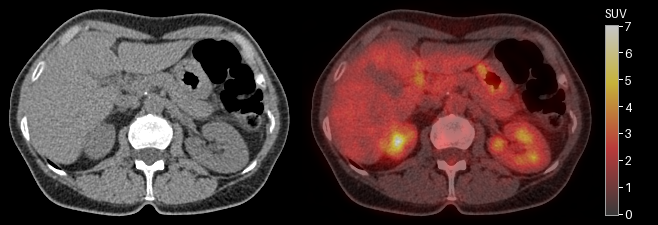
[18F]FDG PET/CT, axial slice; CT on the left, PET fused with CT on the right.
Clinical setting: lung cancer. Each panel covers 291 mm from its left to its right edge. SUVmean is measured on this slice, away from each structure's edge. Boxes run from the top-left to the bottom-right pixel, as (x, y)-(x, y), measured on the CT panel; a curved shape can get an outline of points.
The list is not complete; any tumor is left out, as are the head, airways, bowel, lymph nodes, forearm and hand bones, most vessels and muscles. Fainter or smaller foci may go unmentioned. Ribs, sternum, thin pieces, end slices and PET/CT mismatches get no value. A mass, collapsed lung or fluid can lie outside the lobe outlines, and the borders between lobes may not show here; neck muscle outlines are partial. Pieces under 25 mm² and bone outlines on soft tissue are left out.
Abdominal level.
Gallbladder at (91, 74)-(101, 81). Left kidney (185, 122)-(247, 172): SUVmean about 2.9, above the liver. The right kidney is at (84, 123)-(115, 158), SUVmean about 4.1, well above the liver. The liver is at (30, 33)-(192, 162), SUVmean about 1.9. The pancreas is at outline (156, 73) (170, 74) (188, 96) (209, 103) (212, 106) (210, 112) (204, 116) (190, 115) (161, 85) (140, 92) (131, 87) (137, 77), SUVmean about 2.0, similar to the liver. The stomach is at (174, 59)-(210, 98), SUVmean about 2.4, above the liver. Aorta (144, 94)-(164, 112): SUVmean about 1.8, similar to the liver. Inferior vena cava, (116, 94)-(138, 108), SUVmean about 1.4, below the liver. The left deep back muscles are at (156, 166)-(212, 202), SUVmean about 0.7. Right deep back muscles, (79, 169)-(143, 201), SUVmean about 0.7. The left psoas is at (173, 129)-(181, 153). The right psoas is at (119, 131)-(127, 155). The vertebra is at (128, 114)-(172, 148) and outline (136, 162) (143, 162) (147, 166) (156, 162) (163, 163) (163, 168) (157, 168) (152, 174) (150, 187) (153, 199) (145, 198) (147, 196) (147, 176) (141, 168) (136, 167). Right ribs at (33, 62)-(43, 79) and (22, 117)-(27, 138) and (48, 165)-(64, 173). Left ribs at (256, 74)-(263, 82) and (268, 111)-(273, 130) and (244, 162)-(255, 172).
On PET there is increased uptake at (217, 132)-(226, 140), in or next to the left kidney (peak SUV 4.3 in this picture). On PET there is increased uptake at (87, 132)-(104, 151), in or next to the right kidney (peak over SUV 7, where the scale ends).